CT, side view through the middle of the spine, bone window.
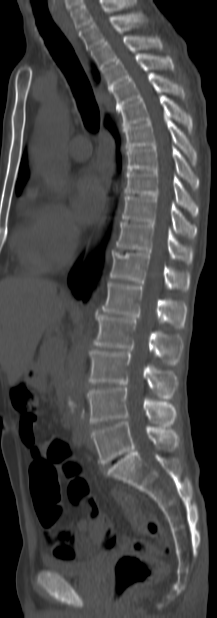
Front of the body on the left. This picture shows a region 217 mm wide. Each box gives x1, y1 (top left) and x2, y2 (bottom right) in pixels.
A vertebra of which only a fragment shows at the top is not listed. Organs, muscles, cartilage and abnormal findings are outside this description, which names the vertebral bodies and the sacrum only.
Vertebral levels from the top down:
T1: x1=71 y1=8 x2=90 y2=26
T2: x1=81 y1=26 x2=102 y2=46
T3: x1=92 y1=46 x2=114 y2=66
T4: x1=104 y1=64 x2=126 y2=83
T5: x1=112 y1=81 x2=138 y2=105
T6: x1=121 y1=103 x2=148 y2=125
T7: x1=125 y1=125 x2=154 y2=146
T8: x1=128 y1=149 x2=157 y2=170
T9: x1=127 y1=174 x2=157 y2=196
T10: x1=124 y1=197 x2=155 y2=221
T11: x1=118 y1=225 x2=152 y2=249
T12: x1=111 y1=253 x2=149 y2=282
L1: x1=105 y1=284 x2=142 y2=315
L2: x1=96 y1=316 x2=135 y2=347
L3: x1=91 y1=351 x2=129 y2=382
L4: x1=88 y1=388 x2=127 y2=420
L5: x1=93 y1=422 x2=133 y2=462
Sacrum and coccyx: x1=107 y1=449 x2=199 y2=606